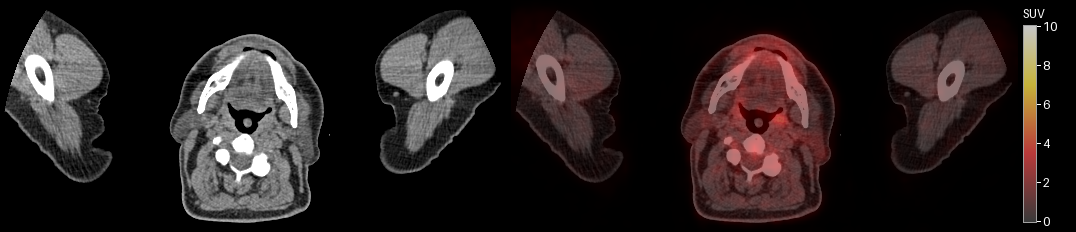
18F-FDG PET/CT, axial slice; CT on the left, PET fused with CT on the right.
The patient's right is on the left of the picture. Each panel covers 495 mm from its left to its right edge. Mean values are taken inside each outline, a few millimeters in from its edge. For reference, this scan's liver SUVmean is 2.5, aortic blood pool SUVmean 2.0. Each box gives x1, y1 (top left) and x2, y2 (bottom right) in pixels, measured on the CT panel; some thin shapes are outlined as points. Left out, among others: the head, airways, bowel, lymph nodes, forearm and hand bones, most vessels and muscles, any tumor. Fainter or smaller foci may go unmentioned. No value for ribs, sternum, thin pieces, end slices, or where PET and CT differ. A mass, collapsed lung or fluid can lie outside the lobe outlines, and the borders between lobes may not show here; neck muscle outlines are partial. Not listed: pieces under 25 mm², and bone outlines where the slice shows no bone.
Level of the upper cervical spine.
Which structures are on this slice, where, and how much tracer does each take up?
On this slice:
Left humerus: x1=426 y1=59 x2=453 y2=101; mean SUV 0.8
Right humerus: x1=25 y1=53 x2=53 y2=101; mean SUV 0.8
Cervical vertebrae (parts of two levels): x1=232 y1=134 x2=253 y2=151 and x1=214 y1=137 x2=220 y2=143 and x1=215 y1=149 x2=228 y2=163 and outline 261,154 265,155 265,160 268,163 267,168 262,173 253,171 243,173 237,180 237,172 232,168 240,172 245,171 252,167 254,158
There is a focus of increased uptake at the level of the upper neck, left of the midline, in front of the spine (SUV up to 4.0 here), at x1=264 y1=115 x2=273 y2=122.